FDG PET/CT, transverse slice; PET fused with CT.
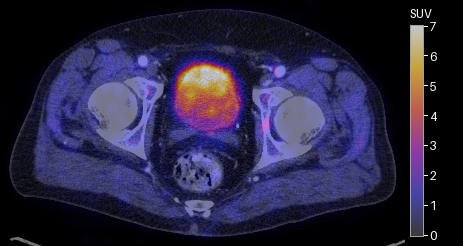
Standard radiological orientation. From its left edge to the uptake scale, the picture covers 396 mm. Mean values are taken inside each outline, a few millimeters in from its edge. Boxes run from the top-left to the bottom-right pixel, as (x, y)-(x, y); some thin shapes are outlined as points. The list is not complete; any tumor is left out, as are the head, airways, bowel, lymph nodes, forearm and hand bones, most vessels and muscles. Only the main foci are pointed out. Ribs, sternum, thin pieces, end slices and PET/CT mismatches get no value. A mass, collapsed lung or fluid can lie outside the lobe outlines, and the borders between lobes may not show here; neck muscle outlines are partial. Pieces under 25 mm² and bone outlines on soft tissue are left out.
Pelvis.
| Structure | Location | Uptake |
|---|---|---|
| bladder | (175, 65)-(238, 129) | peak above the display maximum of SUV 7 |
| left external iliac or femoral artery | (275, 66)-(285, 77) | - |
| right external iliac or femoral artery | (138, 56)-(147, 65) | - |
| left external iliac or femoral vein | (260, 73)-(273, 86) | - |
| right external iliac or femoral vein | (146, 63)-(157, 75) | - |
| left gluteus maximus | (220, 166)-(371, 220) | mean SUV 0.8 |
| right gluteus maximus | (38, 143)-(173, 216) | mean SUV 0.8 |
| left gluteus medius | (332, 155)-(347, 163) | - |
| right gluteus medius | (46, 86)-(71, 140) | mean SUV 1.3 |
| left gluteus minimus | (329, 104)-(344, 140) | - |
| right gluteus minimus | (66, 98)-(82, 132) | - |
| left iliopsoas muscle | (284, 66)-(320, 91) | mean SUV 1.3 |
| right iliopsoas muscle | (106, 50)-(134, 74) | mean SUV 1.1 |
| left pelvic bone around the acetabulum | (252, 87)-(308, 169) | mean SUV 1.3 |
| right pelvic bone around the acetabulum | (100, 76)-(162, 159) | mean SUV 1.1 |
| sacrum | (186, 200)-(213, 216) | - |
| left femur | (274, 95)-(324, 145) | mean SUV 0.5 |
| right femur | (88, 81)-(137, 130) | mean SUV 0.5 |
On PET there is increased uptake at (176, 63)-(236, 115), in or next to the bladder (peak above the display maximum of SUV 7).